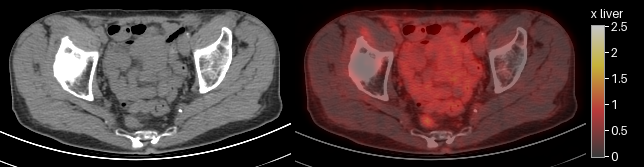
18F-FDG PET/CT, axial view; CT on the left, PET fused with CT on the right.
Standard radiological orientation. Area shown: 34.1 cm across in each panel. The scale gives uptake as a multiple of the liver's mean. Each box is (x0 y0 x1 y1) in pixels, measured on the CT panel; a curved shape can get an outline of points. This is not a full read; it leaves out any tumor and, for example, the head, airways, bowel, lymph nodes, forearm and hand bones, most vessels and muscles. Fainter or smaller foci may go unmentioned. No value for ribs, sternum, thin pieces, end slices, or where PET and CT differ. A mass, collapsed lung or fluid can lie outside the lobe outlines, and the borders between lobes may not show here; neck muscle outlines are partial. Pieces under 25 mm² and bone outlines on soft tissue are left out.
Pelvis.
Structures:
- Left external iliac artery: (184 32 190 39)
- Right external iliac artery: (95 27 104 34)
- Left external iliac vein: (179 38 189 55)
- Right external iliac or femoral vein: (100 34 107 43)
- Left gluteus maximus: outline 263,87 258,108 253,114 224,122 189,139 179,136 182,128 193,118 226,100; mean uptake 0.3 times the liver's
- Right gluteus maximus: outline 21,89 60,102 97,119 122,142 109,142 37,120 29,111; mean uptake 0.3 times the liver's
- Left gluteus medius: (220 26 272 97); mean uptake 0.3 times the liver's
- Right gluteus medius: (13 38 47 96); mean uptake 0.3 times the liver's
- Left gluteus minimus: (221 26 250 87); mean uptake 0.2 times the liver's
- Right gluteus minimus: outline 40,37 44,40 44,52 52,73 63,91 45,79 36,63 35,47; mean uptake 0.3 times the liver's
- Left iliopsoas: (191 14 232 47); mean uptake 0.3 times the liver's
- Right iliopsoas: (52 18 97 50); mean uptake 0.4 times the liver's
- Left ilium and acetabulum: (194 27 231 92); mean uptake 0.3 times the liver's
- Right ilium and acetabulum: (54 37 98 100); mean uptake 0.3 times the liver's
- Sacrum: outline 171,128 175,128 173,133 162,135 154,143 150,138 140,139 141,145 136,147 133,146 130,138 116,133 117,131 131,135 138,131 151,131 161,135